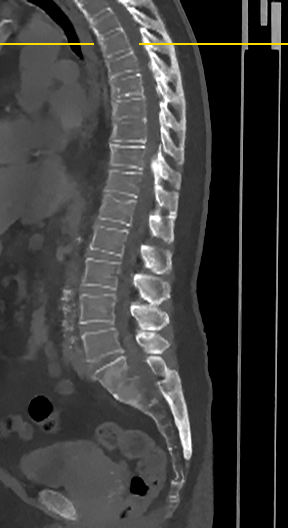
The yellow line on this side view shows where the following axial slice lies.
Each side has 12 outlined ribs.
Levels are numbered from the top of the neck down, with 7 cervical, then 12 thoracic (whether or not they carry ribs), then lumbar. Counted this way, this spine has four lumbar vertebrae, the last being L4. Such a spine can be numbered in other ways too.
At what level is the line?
Level: T5.
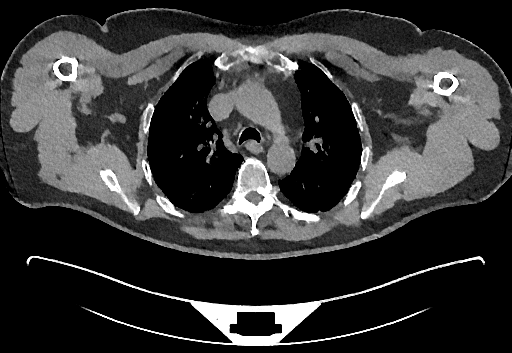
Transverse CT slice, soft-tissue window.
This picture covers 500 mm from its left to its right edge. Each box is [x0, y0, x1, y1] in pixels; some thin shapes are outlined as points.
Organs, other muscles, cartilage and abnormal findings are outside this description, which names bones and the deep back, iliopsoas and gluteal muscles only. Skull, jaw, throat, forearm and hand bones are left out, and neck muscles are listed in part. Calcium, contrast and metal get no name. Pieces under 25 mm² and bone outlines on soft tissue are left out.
T5: [236, 160, 271, 197] and outline 235,204 256,209 271,204 271,209 258,216 255,223 257,234 252,234 252,219 246,212 229,212. Part of T6: [238, 198, 252, 206] and [261, 198, 269, 205]. Sternum: [230, 46, 281, 68]. The left humerus is at [434, 72, 458, 94]. The right humerus is at [52, 57, 77, 80]. Left scapula: outline 394,172 404,173 403,182 385,189 370,214 362,217 362,213 378,199 388,178. Right scapula at outline 104,170 111,170 114,173 126,199 139,207 139,211 133,214 123,198 104,183 101,179 101,172. Left paraspinal muscles: [260, 212, 293, 232]. Right paraspinal muscles at [218, 213, 248, 232]. The right ribs are at [215, 54, 230, 68] and [174, 54, 201, 79] and [144, 104, 153, 132] and [143, 159, 151, 183] and [157, 196, 182, 215]. The left ribs are at [280, 56, 295, 70] and [309, 58, 331, 77] and [352, 104, 362, 129] and [361, 147, 368, 169] and [345, 182, 360, 203] and [284, 205, 319, 221].